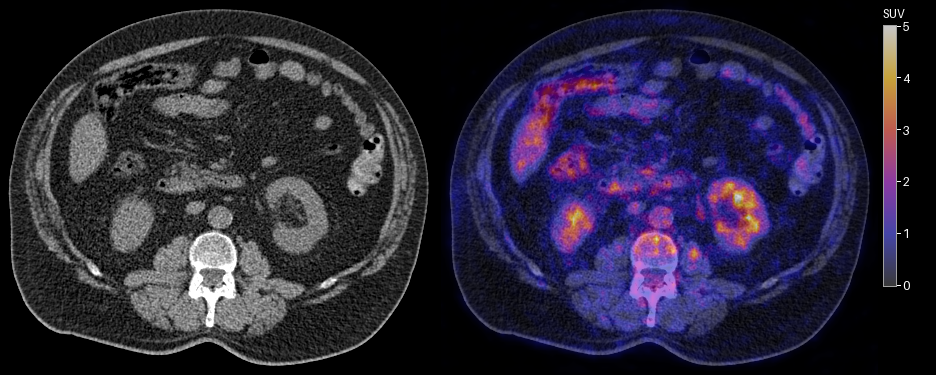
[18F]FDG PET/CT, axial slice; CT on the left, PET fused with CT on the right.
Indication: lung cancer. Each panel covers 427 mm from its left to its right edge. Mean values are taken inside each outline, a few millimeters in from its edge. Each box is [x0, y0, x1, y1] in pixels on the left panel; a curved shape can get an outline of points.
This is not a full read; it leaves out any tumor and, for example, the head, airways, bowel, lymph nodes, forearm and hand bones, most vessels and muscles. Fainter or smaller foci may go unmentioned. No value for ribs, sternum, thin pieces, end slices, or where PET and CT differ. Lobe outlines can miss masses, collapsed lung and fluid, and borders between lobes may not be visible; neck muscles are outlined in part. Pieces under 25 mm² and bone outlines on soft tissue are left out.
The slice passes through the abdomen.
Outlined structures:
- Left kidney: [265, 176, 327, 252]; mean SUV 2.6
- Right kidney: [111, 201, 153, 251]; mean SUV 2.5
- Liver: [68, 113, 106, 181]; mean SUV 2.0
- Pancreas: [179, 161, 216, 189]; mean SUV 1.3
- Aorta: [208, 206, 232, 228]; mean SUV 1.9
- IVC: [185, 201, 204, 214]
- Left paraspinal muscles: [219, 290, 281, 331]; mean SUV 0.7
- Right paraspinal muscles: [136, 289, 203, 328]; mean SUV 0.8
- Left psoas muscle: [241, 242, 267, 278]; mean SUV 1.6
- Right psoas muscle: [154, 236, 187, 278]; mean SUV 1.0
- Vertebrae (parts of two levels): [188, 232, 235, 297] and outline 199,286 203,286 210,293 215,293 216,290 226,286 229,293 229,297 219,295 215,299 213,322 210,326 207,325 210,309 207,298 203,295 194,297; mean SUV 2.0
- Right rib: [88, 261, 99, 274]
- Left rib: [321, 278, 335, 286]
On PET there is increased uptake at [293, 193, 301, 204], [305, 215, 310, 220] and [313, 222, 316, 229], in or next to the left kidney (brightest of these: peak above the display maximum of SUV 5). Increased uptake in or close to the right kidney lies at [131, 211, 138, 224]; SUV up to 4.6 here.